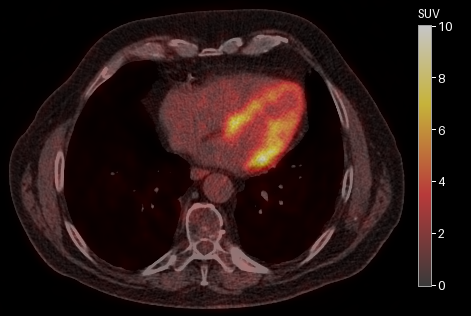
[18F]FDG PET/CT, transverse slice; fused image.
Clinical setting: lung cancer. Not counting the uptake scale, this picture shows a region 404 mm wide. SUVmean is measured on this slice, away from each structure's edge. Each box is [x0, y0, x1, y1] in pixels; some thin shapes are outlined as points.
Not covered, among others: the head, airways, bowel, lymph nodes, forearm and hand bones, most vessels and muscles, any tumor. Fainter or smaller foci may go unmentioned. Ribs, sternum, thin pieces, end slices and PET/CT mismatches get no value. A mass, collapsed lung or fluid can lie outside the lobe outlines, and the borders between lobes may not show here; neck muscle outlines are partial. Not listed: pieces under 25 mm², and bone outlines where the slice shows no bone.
Thoracic level.
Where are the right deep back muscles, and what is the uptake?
At [153, 266, 199, 286]; SUVmean 0.7.
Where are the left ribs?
At [329, 84, 348, 128] and [341, 169, 351, 202] and [300, 229, 332, 265] and [229, 247, 270, 273].
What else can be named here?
Left atrium: [198, 135, 252, 169]; SUVmean 1.7
Left deep back muscles: [209, 264, 254, 288]; SUVmean 0.9
Right lower lobe: [64, 104, 191, 268]; SUVmean 0.4
Aorta: [203, 173, 232, 202]; SUVmean 1.5
Right atrium: [160, 87, 215, 152]; SUVmean 1.5
Left upper lobe: [306, 72, 339, 126]; SUVmean 0.1
Left ventricle: [223, 89, 297, 159]; SUVmean 3.9
Left lower lobe: [235, 124, 342, 262]; SUVmean 0.4
Myocardium: outline 273,80 292,81 302,87 305,115 296,137 279,159 256,165 253,160 269,152 292,125 298,108 295,92 289,88 270,89 246,114 230,120 222,129 218,123 247,93; SUVmean 4.1
Vertebrae (parts of two levels): [172, 204, 234, 271] and [201, 264, 206, 283]; SUVmean 1.1
Right ventricle: [192, 70, 274, 122]; SUVmean 1.6
Right middle lobe: [75, 61, 154, 129]; SUVmean 0.2
Right ribs: [86, 67, 109, 97] and [55, 152, 63, 191] and [66, 223, 94, 262] and [141, 253, 173, 275]